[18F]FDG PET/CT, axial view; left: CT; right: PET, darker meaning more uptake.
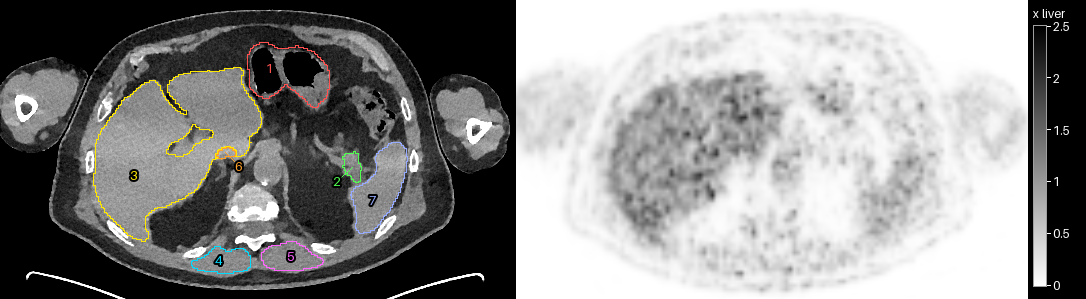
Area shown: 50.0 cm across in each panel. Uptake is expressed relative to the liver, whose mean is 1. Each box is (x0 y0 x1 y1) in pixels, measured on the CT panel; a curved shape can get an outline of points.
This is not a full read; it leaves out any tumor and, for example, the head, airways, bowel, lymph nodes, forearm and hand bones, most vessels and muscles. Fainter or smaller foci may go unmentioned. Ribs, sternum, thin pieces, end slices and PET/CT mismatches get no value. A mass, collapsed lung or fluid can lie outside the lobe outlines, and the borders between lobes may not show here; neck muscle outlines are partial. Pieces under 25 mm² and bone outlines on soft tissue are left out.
Abdominal level.
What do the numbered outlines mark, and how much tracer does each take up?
1: stomach, mean uptake 0.2 times the liver's
2: pancreas, mean uptake 0.6 times the liver's
3: liver, here 1.0 times the whole liver's mean
4: right deep back muscles, mean uptake 0.4 times the liver's
5: left deep back muscles, mean uptake 0.3 times the liver's
6: inferior vena cava
7: spleen, mean uptake 0.7 times the liver's
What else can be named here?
Right adrenal gland: (218 160 225 176)
Aorta: (253 154 280 182); mean uptake 0.8 times the liver's
Portal and splenic vein: (173 133 203 155) and (322 147 343 165)
Left humerus: (467 117 492 142); mean uptake 0.1 times the liver's
Right humerus: (15 93 37 119); mean uptake 0.3 times the liver's
Vertebrae (parts of two levels): (244 185 260 190) and (239 213 269 221) and (235 236 275 251)
Right ribs: (98 98 111 120) and (86 151 93 173) and (107 221 133 245) and (183 248 205 257)
Left ribs: (401 98 410 119) and (409 151 417 171) and (375 215 394 237) and (311 243 335 253)